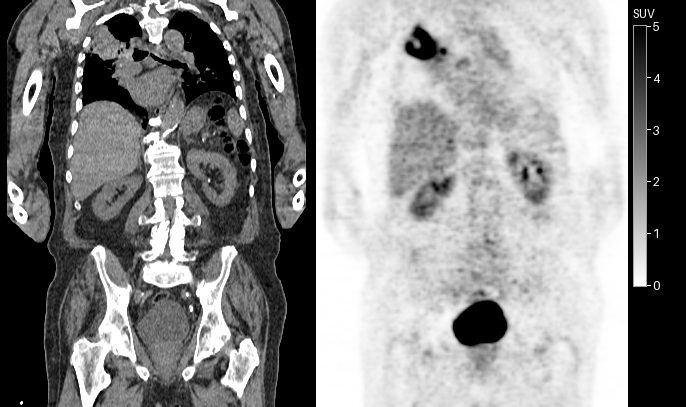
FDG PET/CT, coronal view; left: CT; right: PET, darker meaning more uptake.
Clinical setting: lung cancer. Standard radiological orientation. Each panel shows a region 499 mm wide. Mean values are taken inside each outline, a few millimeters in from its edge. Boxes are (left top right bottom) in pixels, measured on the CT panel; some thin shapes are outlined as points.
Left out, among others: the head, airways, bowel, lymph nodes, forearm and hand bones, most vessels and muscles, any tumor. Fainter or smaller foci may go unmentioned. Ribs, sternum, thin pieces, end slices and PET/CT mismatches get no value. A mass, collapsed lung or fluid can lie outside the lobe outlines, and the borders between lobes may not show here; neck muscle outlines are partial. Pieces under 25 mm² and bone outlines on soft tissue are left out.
The plane lies in the middle of the trunk.
Left adrenal gland: (183 137 191 143). Right adrenal gland: (136 158 140 168). The urinary bladder is at (138 309 182 344), peak above SUV 5, the top of the scale. Left kidney, (186 150 235 205), SUVmean 2.6. Right kidney, (93 174 142 220), SUVmean 3.0. The liver is at (70 101 140 200), SUVmean 2.1. The left lower lobe is at (182 49 235 102), SUVmean 0.6. Right lower lobe at outline 122,90 128,92 133,104 145,111 146,115 140,115 134,108 124,108 115,100 107,100 106,98 82,104 99,96 115,96 120,94. The right middle lobe is at (82 75 121 102), SUVmean 0.6. The left upper lobe is at (169 11 222 55), SUVmean 0.6. Right upper lobe (104 13 140 48) and (83 51 114 80): SUVmean 0.8. Spleen, (227 109 242 138), SUVmean 1.4. Stomach, (182 107 205 134), SUVmean 1.8. Left atrium (131 71 168 104): SUVmean 1.8. Aorta (162 99 184 132) and (164 30 182 53): SUVmean 2.0. The portal and splenic vein is at (204 133 208 136). The pulmonary artery is at (122 60 140 74) and (178 53 193 63), SUVmean 1.8. Left deep back muscles: (160 0 167 1). Right deep back muscles at (132 0 143 3). The left gluteus medius is at (229 255 260 333), SUVmean 0.6. Right gluteus medius, (63 257 95 342), SUVmean 0.6. The left gluteus minimus is at outline 224,293 227,294 231,312 239,324 239,333 236,333 224,314 221,305, SUVmean 0.6. Right gluteus minimus, outline 96,283 99,283 104,294 104,314 95,331 82,337 82,332 91,322 96,310, SUVmean 0.6. Left psoas (185 182 205 215): SUVmean 1.0. The left iliacus is at (206 259 218 277). Right psoas (127 188 149 232): SUVmean 0.8. Right iliopsoas, (106 253 126 284), SUVmean 0.8. Left ilium and acetabulum (193 246 236 363): SUVmean 0.8. Left inferior pubic (ischiopubic) ramus and ischium, (182 366 194 380), SUVmean 0.8. Right ilium and acetabulum, outline 94,246 103,248 104,267 109,278 118,287 128,289 126,291 128,293 126,320 128,321 135,354 134,361 128,355 116,353 113,350 115,348 115,338 109,333 107,335 102,333 99,327 107,310 107,296 97,271 96,261 91,254, SUVmean 0.8. Right inferior pubic (ischiopubic) ramus and ischium, (136 366 148 380), SUVmean 1.0. Sacrum, (143 264 191 286), SUVmean 1.7. The left femur is at (222 338 258 397) and (216 332 229 348), SUVmean 0.5. Right femur (71 330 117 406): SUVmean 0.6. The left humerus is at (264 53 282 93), SUVmean 0.8. The right humerus is at (23 69 40 115), SUVmean 0.8. The left scapula is at outline 209,0 226,0 226,7 230,11 235,11 237,15 235,20 227,20 221,6, SUVmean 0.6. The right scapula is at outline 71,0 81,0 87,6 100,4 101,2 101,5 96,5 83,12 78,27 68,29 66,21 69,17 73,17 76,12, SUVmean 0.7. The vertebrae (parts of 11 levels) are at (145 0 158 5) and (157 0 176 12) and outline 130,4 135,4 141,8 148,8 146,16 149,19 163,20 143,23 143,13 140,10 135,10 134,8 130,7 and (146 24 162 40) and (152 39 157 42) and (153 144 171 153) and (151 154 182 173) and (150 174 182 196) and (176 197 182 209) and (154 199 163 222) and (139 210 158 224) and outline 179,210 188,219 193,216 199,216 199,224 185,224 183,222 179,229 180,232 177,233 178,237 174,241 168,232 166,237 157,239 157,229 160,223 168,221 166,226 170,231 173,225 178,222 and outline 152,227 156,227 154,229 154,237 157,240 162,240 163,238 166,238 165,243 160,250 158,250 155,242 151,241 154,239 151,235 and outline 181,227 184,231 184,235 182,236 184,239 179,239 178,241 180,243 178,244 178,247 173,248 169,245 169,240 173,240 174,242 175,240 177,242 178,241 179,233 181,232 and (171 240 196 260) and (141 242 158 260) and (151 261 171 265), SUVmean 1.5. The right ribs are at outline 124,8 131,8 132,12 130,14 128,12 116,12 104,22 96,23 104,15 109,15 110,13 114,13 115,11 119,11 120,9 and (140 21 142 25) and (82 38 89 46) and (79 54 83 63) and (77 68 81 76) and (75 83 81 93) and (76 99 81 110) and (71 122 76 134) and (68 146 71 158) and (66 171 70 181) and (75 201 79 209). Left ribs at (177 2 199 12) and (164 19 167 25) and (210 23 219 33) and (223 41 229 50) and (229 56 234 65) and (233 71 239 80) and (235 86 241 98) and (240 107 245 119) and (246 129 250 143) and (251 159 255 170) and (249 186 252 196).
On PET there is increased uptake at (136 300 190 346), in or next to the urinary bladder (peak above SUV 5, the top of the scale). On PET there is increased uptake at (207 167 210 179) and (221 169 225 173), in or next to the left kidney (brightest of these: peak above SUV 5, the top of the scale). Increased uptake in or close to the right kidney lies at (104 206 108 209), (116 182 123 190) and (125 180 132 188); brightest of these: peak above SUV 5, the top of the scale.
An area of increased uptake lies in the chest, right of the midline, next to the right upper lobe, covering (88 24 130 61); peak above SUV 5, the top of the scale.